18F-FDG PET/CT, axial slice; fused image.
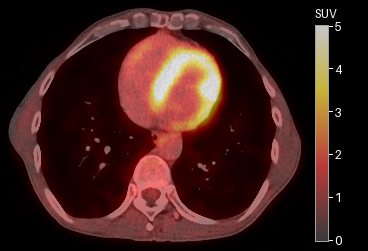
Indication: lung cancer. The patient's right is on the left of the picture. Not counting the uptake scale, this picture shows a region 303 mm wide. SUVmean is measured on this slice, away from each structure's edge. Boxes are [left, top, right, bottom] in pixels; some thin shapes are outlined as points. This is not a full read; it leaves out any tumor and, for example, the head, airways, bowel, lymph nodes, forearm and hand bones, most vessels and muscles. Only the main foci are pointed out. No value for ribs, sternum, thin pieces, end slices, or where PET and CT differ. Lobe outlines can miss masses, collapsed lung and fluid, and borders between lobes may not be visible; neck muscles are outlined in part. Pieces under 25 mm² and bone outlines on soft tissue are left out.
The slice passes through the chest.
| Structure | Location | Uptake |
|---|---|---|
| left lower lobe | [171, 86, 274, 217] | SUVmean 0.5 |
| right lower lobe | [37, 78, 153, 216] | SUVmean 0.4 |
| right middle lobe | outline 148,28 153,30 136,40 121,58 113,82 115,97 80,77 54,77 68,58 94,41 127,29 | SUVmean 0.3 |
| left upper lobe | outline 187,31 210,32 229,41 254,66 263,85 242,88 219,104 224,88 221,61 217,54 | SUVmean 0.3 |
| myocardium | outline 193,46 210,49 217,55 223,71 220,99 212,113 198,124 190,124 187,118 197,115 213,94 216,75 209,57 204,54 191,57 164,89 163,99 158,93 159,78 170,61 | above SUV 5, the top of the scale |
| left atrium | [159, 100, 186, 124] | SUVmean 1.7 |
| right atrium | [114, 69, 155, 125] | SUVmean 1.5 |
| left ventricle | [164, 55, 215, 117] | SUVmean 2.6 |
| right ventricle | [124, 32, 195, 87] | SUVmean 1.9 |
| aorta | [158, 134, 183, 159] | SUVmean 1.5 |
| inferior vena cava | [144, 120, 152, 127] | - |
| left deep back muscles | [156, 212, 200, 236] | SUVmean 0.8 |
| right deep back muscles | [114, 211, 146, 233] | SUVmean 0.9 |
| sternum | [150, 14, 178, 28] | - |
| vertebrae (parts of two levels) | [133, 155, 170, 204] and [134, 203, 163, 219] and [174, 211, 178, 217] and [147, 223, 152, 228] | SUVmean 1.8 |
| right ribs | [68, 38, 90, 56] and [41, 71, 53, 93] and [31, 111, 40, 131] and [34, 145, 40, 170] and [107, 185, 134, 217] and [45, 188, 70, 221] | - |
| left ribs | [228, 37, 246, 53] and [262, 77, 274, 94] and [271, 108, 281, 124] and [271, 140, 277, 161] and [241, 180, 267, 219] and outline 171,186 174,187 179,200 190,211 217,222 204,224 181,214 168,196 | - |